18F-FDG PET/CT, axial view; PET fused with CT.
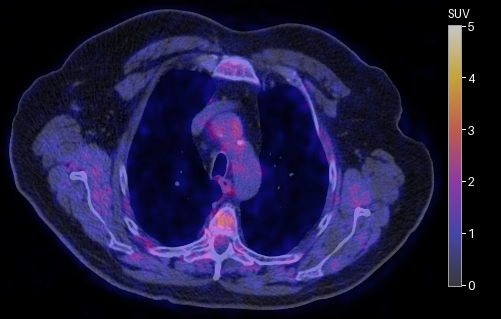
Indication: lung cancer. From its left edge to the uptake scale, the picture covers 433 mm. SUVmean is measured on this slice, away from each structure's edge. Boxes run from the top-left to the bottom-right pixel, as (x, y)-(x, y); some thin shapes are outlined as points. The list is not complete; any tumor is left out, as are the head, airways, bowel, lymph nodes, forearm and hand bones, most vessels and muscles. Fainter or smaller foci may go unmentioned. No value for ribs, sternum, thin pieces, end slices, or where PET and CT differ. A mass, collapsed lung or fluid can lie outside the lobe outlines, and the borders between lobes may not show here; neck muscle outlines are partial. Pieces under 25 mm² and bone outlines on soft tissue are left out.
The slice passes through the chest.
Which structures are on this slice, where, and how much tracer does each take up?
Outlined structures:
- Left lower lobe: (241, 205)-(303, 255); SUVmean about 0.5
- Right lower lobe: (174, 231)-(196, 244)
- Left upper lobe: (243, 88)-(327, 232); SUVmean about 0.4
- Right upper lobe: (127, 73)-(220, 244); SUVmean about 0.4
- Aorta: (214, 114)-(260, 198); SUVmean about 1.4
- Left deep back muscles: (223, 260)-(253, 278); SUVmean about 1.0
- Right deep back muscles: (180, 259)-(213, 278); SUVmean about 1.1
- Left scapula: outline (358, 207) (367, 209) (369, 214) (357, 218) (353, 233) (323, 263) (321, 274) (298, 278) (300, 271) (318, 264) (351, 232) (354, 212)
- Right scapula: outline (81, 171) (86, 174) (90, 202) (94, 210) (114, 238) (130, 246) (133, 250) (131, 254) (109, 244) (110, 235) (106, 227) (89, 207) (84, 183) (70, 177) (72, 172)
- Sternum: (215, 56)-(257, 83)
- Vertebrae (parts of two levels): (209, 205)-(236, 238) and outline (212, 237) (215, 253) (220, 256) (230, 243) (235, 253) (253, 262) (244, 264) (231, 256) (222, 259) (203, 256) (193, 261) (184, 259) (192, 251) (207, 248) and (214, 260)-(220, 279); SUVmean about 2.2
- Right ribs: (120, 166)-(126, 195) and (126, 217)-(139, 236) and outline (205, 233) (206, 239) (201, 245) (179, 256) (157, 255) (151, 252) (152, 248) (158, 246) (171, 248) (187, 246) (201, 239)
- Left ribs: (288, 77)-(319, 133) and (329, 160)-(336, 190) and (317, 214)-(330, 235) and outline (237, 235) (244, 247) (258, 255) (274, 257) (299, 254) (299, 258) (291, 262) (261, 264) (237, 250) (233, 242)